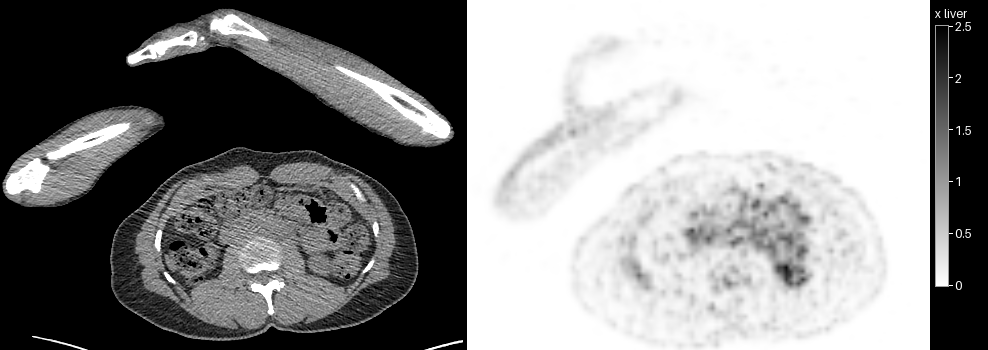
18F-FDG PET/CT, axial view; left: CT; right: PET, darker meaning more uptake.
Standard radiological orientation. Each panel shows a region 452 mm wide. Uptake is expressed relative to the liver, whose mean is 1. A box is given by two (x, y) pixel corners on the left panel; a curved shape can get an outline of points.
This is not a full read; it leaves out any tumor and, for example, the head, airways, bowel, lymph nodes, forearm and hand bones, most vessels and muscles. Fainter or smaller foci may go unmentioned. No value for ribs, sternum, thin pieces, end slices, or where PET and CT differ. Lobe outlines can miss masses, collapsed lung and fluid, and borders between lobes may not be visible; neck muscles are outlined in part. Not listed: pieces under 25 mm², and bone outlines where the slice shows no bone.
Abdomen.
Left kidney, (307, 253)-(331, 275), mean uptake 1.5 times the liver's. Liver at (167, 259)-(175, 271). Left deep back muscles (275, 284)-(340, 321): mean uptake 0.2 times the liver's. Right deep back muscles (192, 291)-(265, 326): mean uptake 0.2 times the liver's. The left psoas is at (284, 245)-(303, 273), mean uptake 0.3 times the liver's. Right psoas (221, 247)-(239, 281): mean uptake 0.2 times the liver's. The vertebra is at (251, 265)-(276, 272) and outline (272, 280) (277, 280) (279, 289) (274, 287) (271, 290) (270, 300) (273, 312) (269, 313) (266, 297) (257, 290) (252, 290) (252, 284) (267, 287). The right ribs are at (155, 230)-(160, 249) and (164, 271)-(174, 283). Left ribs at (374, 222)-(377, 233) and (363, 260)-(373, 272).
On PET there is increased uptake at (316, 266)-(321, 276), in or next to the left kidney (peak uptake 2.4 times the liver's mean).